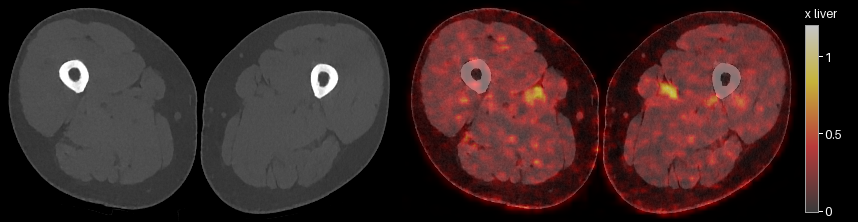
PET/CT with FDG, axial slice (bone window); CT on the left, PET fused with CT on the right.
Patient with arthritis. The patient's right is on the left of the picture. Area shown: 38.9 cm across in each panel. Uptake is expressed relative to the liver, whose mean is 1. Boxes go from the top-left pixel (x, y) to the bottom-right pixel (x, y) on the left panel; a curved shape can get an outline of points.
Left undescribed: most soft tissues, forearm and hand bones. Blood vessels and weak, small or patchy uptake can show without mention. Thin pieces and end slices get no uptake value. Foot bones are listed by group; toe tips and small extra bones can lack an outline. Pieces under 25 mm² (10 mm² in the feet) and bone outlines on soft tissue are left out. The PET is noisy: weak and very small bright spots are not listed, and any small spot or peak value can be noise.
The slice passes through the thighs.
Left femur (311, 62) to (339, 98): mean uptake 0.1 times the liver's. Right femur, (59, 57) to (89, 92), mean uptake 0.1 times the liver's.